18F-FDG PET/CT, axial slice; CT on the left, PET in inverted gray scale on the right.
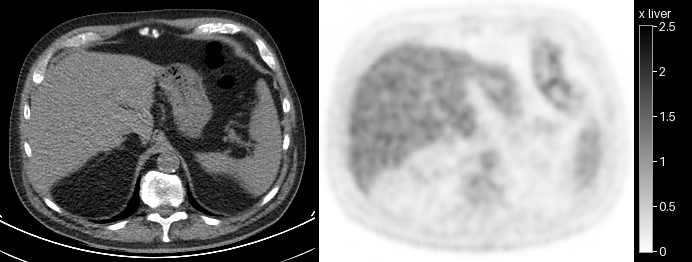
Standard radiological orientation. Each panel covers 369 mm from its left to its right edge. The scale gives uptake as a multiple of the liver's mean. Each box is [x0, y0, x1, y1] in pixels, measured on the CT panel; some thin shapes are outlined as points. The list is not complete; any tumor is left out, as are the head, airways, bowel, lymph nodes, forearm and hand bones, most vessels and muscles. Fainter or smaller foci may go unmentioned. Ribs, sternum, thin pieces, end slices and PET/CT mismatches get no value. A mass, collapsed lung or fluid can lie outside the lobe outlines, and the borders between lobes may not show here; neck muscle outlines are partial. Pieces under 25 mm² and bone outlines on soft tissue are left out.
Lower chest and upper abdomen.
[{"structure": "liver", "location": "[30, 51, 164, 186]", "uptake": "here 1.0 times the whole liver's mean"}, {"structure": "left lower lobe", "location": "[188, 192, 208, 212]"}, {"structure": "right lower lobe", "location": "outline 137,183 138,205 135,210 121,219 110,220 126,209 135,193"}, {"structure": "spleen", "location": "outline 261,82 266,85 276,110 280,128 280,160 272,183 263,192 255,194 234,174 206,170 196,155 213,152 241,160 254,154 256,140 251,137 249,130 251,112 260,98 258,85", "uptake": "mean uptake 0.6 times the liver's"}, {"structure": "stomach", "location": "[158, 64, 212, 137]", "uptake": "mean uptake 0.7 times the liver's"}, {"structure": "aorta", "location": "[156, 151, 178, 171]", "uptake": "mean uptake 0.9 times the liver's"}, {"structure": "inferior vena cava", "location": "[124, 128, 140, 133]"}, {"structure": "portal and splenic vein", "location": "[226, 128, 239, 141]"}, {"structure": "left deep back muscles", "location": "[171, 221, 216, 240]", "uptake": "mean uptake 0.3 times the liver's"}, {"structure": "right deep back muscles", "location": "[118, 224, 161, 240]", "uptake": "mean uptake 0.3 times the liver's"}, {"structure": "vertebra", "location": "[142, 172, 182, 206] and outline 178,213 183,213 186,217 172,221 166,233 168,240 163,240 163,226 158,221 150,220 148,217 158,215 163,219 167,219"}, {"structure": "right ribs", "location": "[34, 77, 41, 81] and [25, 105, 29, 118] and [25, 143, 30, 155] and [44, 199, 58, 211] and [108, 222, 125, 229]"}, {"structure": "left ribs", "location": "[265, 58, 274, 67] and [283, 99, 288, 111] and [283, 135, 288, 149] and [263, 187, 278, 203] and [202, 217, 220, 224]"}]